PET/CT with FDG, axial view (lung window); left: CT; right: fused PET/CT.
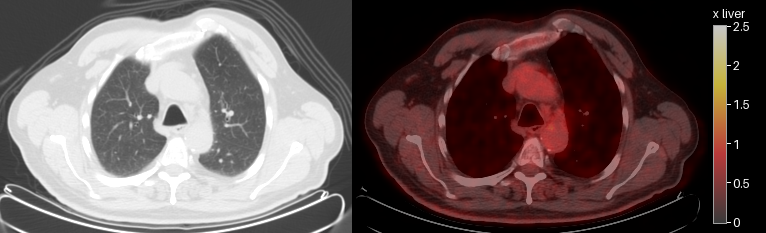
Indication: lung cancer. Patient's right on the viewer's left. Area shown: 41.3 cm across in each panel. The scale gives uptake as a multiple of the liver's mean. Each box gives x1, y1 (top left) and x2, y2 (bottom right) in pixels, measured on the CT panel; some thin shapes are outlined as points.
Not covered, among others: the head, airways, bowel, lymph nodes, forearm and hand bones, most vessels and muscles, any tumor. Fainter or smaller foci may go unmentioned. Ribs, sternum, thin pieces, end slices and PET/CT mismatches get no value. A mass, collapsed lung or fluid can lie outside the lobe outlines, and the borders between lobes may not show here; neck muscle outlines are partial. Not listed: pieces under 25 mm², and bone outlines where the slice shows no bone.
Thoracic level.
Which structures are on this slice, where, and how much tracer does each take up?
| Structure | Location | Uptake |
|---|---|---|
| left lower lobe | x1=198 y1=137 x2=258 y2=177 | mean uptake 0.3 times the liver's |
| left upper lobe | x1=193 y1=34 x2=265 y2=151 | mean uptake 0.3 times the liver's |
| right upper lobe | x1=91 y1=56 x2=165 y2=177 | mean uptake 0.3 times the liver's |
| aorta | x1=184 y1=123 x2=211 y2=152 and x1=161 y1=71 x2=196 y2=100 | mean uptake 0.7 times the liver's |
| left deep back muscles | x1=178 y1=180 x2=209 y2=200 | mean uptake 0.4 times the liver's |
| right deep back muscles | x1=140 y1=180 x2=168 y2=200 | mean uptake 0.3 times the liver's |
| left scapula | outline 294,142 299,143 302,146 301,149 292,154 279,174 261,187 255,196 251,198 255,189 267,182 279,170 | - |
| right scapula | outline 52,135 64,137 67,156 73,169 80,178 93,188 93,192 97,197 92,196 88,192 88,186 74,173 67,162 63,147 50,138 | - |
| sternum | x1=150 y1=31 x2=198 y2=58 | - |
| vertebrae (parts of two levels) | x1=162 y1=140 x2=186 y2=166 and outline 160,173 171,178 176,178 183,174 189,175 176,185 173,194 175,201 173,203 170,202 172,195 171,186 165,179 159,176 and x1=145 y1=180 x2=152 y2=184 | mean uptake 0.6 times the liver's |
| right ribs | x1=99 y1=57 x2=119 y2=85 and x1=88 y1=90 x2=95 y2=103 and x1=83 y1=114 x2=88 y2=127 and x1=83 y1=137 x2=90 y2=156 and outline 158,161 160,163 158,169 138,184 109,185 97,176 118,179 122,182 122,179 149,171 | - |
| left ribs | x1=258 y1=74 x2=267 y2=92 and x1=266 y1=108 x2=271 y2=128 and x1=237 y1=154 x2=263 y2=182 | - |